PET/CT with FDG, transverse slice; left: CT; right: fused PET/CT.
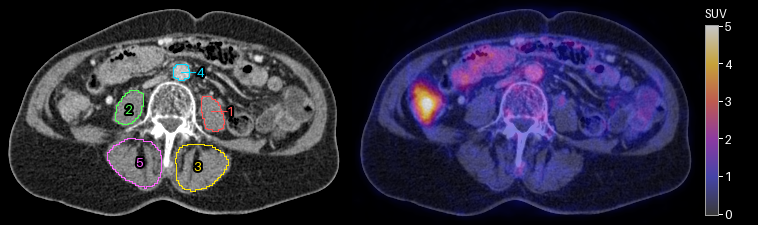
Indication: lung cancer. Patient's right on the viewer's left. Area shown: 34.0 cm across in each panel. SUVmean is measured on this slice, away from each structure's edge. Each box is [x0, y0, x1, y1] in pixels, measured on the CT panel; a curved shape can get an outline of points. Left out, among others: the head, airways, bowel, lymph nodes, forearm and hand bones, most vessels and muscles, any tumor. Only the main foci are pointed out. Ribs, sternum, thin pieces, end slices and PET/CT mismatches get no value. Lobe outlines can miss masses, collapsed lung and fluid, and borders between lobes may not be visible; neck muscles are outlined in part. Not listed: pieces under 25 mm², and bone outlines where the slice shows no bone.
Abdomen.
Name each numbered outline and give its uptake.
1: left psoas, SUVmean 0.7
2: right psoas, SUVmean 0.9
3: left deep back muscles, SUVmean 0.7
4: aorta, SUVmean 2.0
5: right deep back muscles, SUVmean 0.6
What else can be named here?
Vertebrae (parts of two levels): outline 164,82 175,82 189,90 194,99 195,121 211,136 202,135 198,140 186,132 176,132 169,150 168,165 164,165 165,133 161,129 143,135 138,129 129,129 144,120 153,92 and [155, 130, 161, 137]; SUVmean 1.4
There is also increased uptake at [68, 94, 81, 117] (peak above SUV 5, the top of the scale), outside the named organs.